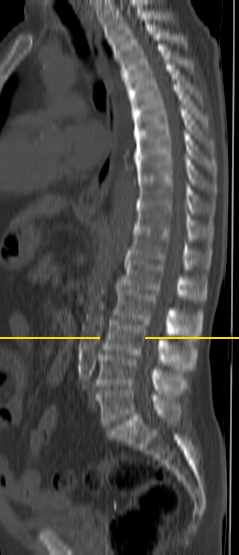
Sagittal CT along the spine; the yellow line, broken over the vertebra, marks the level of the next picture.
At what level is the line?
The line runs through the body of L3.
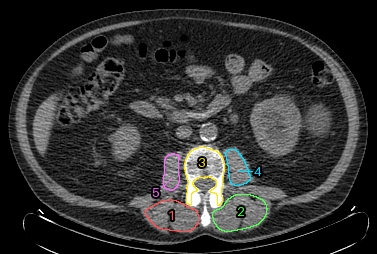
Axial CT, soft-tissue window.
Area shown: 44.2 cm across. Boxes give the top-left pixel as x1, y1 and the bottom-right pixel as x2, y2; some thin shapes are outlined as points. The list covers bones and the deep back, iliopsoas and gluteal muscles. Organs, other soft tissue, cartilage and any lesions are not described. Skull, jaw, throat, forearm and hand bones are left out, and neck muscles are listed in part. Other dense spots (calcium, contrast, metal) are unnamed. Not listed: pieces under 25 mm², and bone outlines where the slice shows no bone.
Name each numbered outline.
1: right paraspinal muscles
2: left paraspinal muscles
3: L3
4: left psoas muscle
5: right psoas muscle
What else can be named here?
Part of L2: x1=202 y1=210 x2=209 y2=225 and x1=192 y1=192 x2=198 y2=204 and x1=210 y1=193 x2=216 y2=207